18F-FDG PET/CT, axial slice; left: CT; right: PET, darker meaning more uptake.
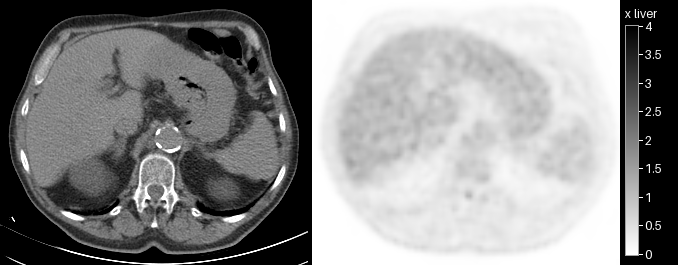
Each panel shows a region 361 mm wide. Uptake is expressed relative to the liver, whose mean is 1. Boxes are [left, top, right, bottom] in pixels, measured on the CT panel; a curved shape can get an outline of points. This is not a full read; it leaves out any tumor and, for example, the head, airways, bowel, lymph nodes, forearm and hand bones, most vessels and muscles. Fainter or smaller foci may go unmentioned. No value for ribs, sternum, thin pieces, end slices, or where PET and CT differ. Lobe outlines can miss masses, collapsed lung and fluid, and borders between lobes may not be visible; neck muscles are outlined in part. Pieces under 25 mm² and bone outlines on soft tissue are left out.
The slice passes through the abdomen.
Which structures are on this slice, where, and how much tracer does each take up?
[{"structure": "left adrenal gland", "location": "[198, 144, 207, 154]"}, {"structure": "right adrenal gland", "location": "[109, 136, 126, 157]"}, {"structure": "liver", "location": "[26, 28, 185, 186]", "uptake": "mean uptake on this slice 1.0 times the whole liver's mean"}, {"structure": "left lower lobe", "location": "[202, 208, 247, 214]"}, {"structure": "spleen", "location": "[214, 112, 277, 178]", "uptake": "mean uptake 0.7 times the liver's"}, {"structure": "stomach", "location": "[150, 51, 235, 141]", "uptake": "mean uptake 0.9 times the liver's"}, {"structure": "aorta", "location": "[155, 126, 181, 150]", "uptake": "mean uptake 0.8 times the liver's"}, {"structure": "inferior vena cava", "location": "[114, 115, 137, 135]", "uptake": "mean uptake 0.8 times the liver's"}, {"structure": "portal and splenic vein", "location": "[107, 86, 117, 94]"}, {"structure": "left deep back muscles", "location": "[162, 209, 222, 241]", "uptake": "mean uptake 0.4 times the liver's"}, {"structure": "right deep back muscles", "location": "[90, 211, 148, 236]", "uptake": "mean uptake 0.4 times the liver's"}, {"structure": "vertebrae (parts of two levels)", "location": "[134, 155, 178, 213] and [152, 220, 156, 227]", "uptake": "mean uptake 0.7 times the liver's"}, {"structure": "right ribs", "location": "[35, 77, 41, 84] and [22, 100, 27, 115] and [21, 151, 28, 171] and [110, 206, 120, 214] and [62, 212, 83, 220]"}, {"structure": "left ribs", "location": "[269, 80, 276, 94] and [280, 115, 284, 130] and [272, 167, 284, 188] and [191, 209, 199, 216] and [223, 214, 244, 222]"}]